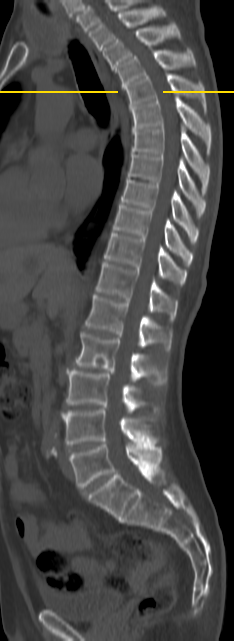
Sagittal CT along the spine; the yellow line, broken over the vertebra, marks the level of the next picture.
The line crosses the T5 vertebral body.
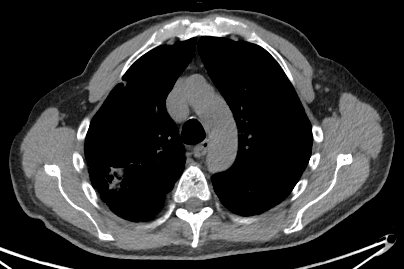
Axial CT, soft-tissue window.
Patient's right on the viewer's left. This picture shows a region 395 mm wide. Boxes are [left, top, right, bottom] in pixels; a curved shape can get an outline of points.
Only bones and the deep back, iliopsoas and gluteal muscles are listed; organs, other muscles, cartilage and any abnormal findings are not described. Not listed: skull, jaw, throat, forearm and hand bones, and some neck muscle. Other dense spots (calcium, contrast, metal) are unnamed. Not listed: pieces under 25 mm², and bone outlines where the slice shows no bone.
Labeled structures:
- T5 vertebra: [175, 166, 208, 202] and outline 208,209 212,211 199,226 196,245 192,246 194,239 192,228 176,213 178,211 200,214
- Left 2nd rib: [258, 41, 293, 83]
- Left 3rd rib: [312, 128, 321, 142]
- Left 4th rib: [309, 155, 318, 170]
- Left 5th rib: [291, 182, 304, 200]
- Right 2nd rib: [119, 41, 152, 78]
- Right 3rd rib: [77, 121, 88, 140]
- Right 4th rib: [74, 155, 82, 172]
- Right 5th rib: [84, 185, 98, 207]
- Right 6th rib: [158, 205, 173, 222]
- Sternum: [183, 21, 222, 39]
- Left scapula: outline 340,154 350,155 351,161 337,170 331,188 303,211 301,227 285,231 298,212 329,187
- Right scapula: outline 46,165 58,167 60,185 66,196 87,212 97,227 111,236 111,239 101,238 92,220 66,199 60,190 58,179 45,170
- Left deep back muscles: [201, 217, 230, 239]
- Right deep back muscles: [160, 220, 191, 240]